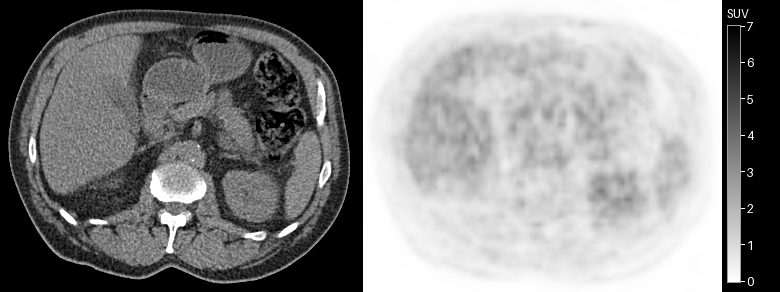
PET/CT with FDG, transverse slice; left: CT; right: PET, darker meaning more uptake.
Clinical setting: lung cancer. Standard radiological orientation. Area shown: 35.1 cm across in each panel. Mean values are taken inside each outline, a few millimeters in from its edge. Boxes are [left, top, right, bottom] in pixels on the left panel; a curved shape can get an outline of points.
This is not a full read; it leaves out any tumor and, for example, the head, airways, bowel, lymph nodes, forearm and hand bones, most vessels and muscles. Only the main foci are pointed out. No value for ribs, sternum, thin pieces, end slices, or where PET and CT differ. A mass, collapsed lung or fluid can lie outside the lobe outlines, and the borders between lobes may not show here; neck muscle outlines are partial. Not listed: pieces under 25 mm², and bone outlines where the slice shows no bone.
Abdomen.
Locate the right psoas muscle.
At [139, 185, 152, 208].
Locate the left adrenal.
At [219, 152, 236, 157].
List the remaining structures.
Aorta: [177, 140, 201, 160]; mean SUV 1.9
Right adrenal: [137, 143, 152, 151]
Stomach with its contents: [145, 32, 250, 100]; mean SUV 1.4
Liver: [40, 35, 143, 193]; mean SUV 2.0
IVC: [153, 134, 167, 142]
Left ribs: [320, 161, 330, 185] and [279, 223, 298, 236] and [245, 231, 265, 239]
Right ribs: [29, 137, 35, 160] and [60, 209, 75, 224] and [89, 220, 105, 224]
Left psoas muscle: [203, 183, 216, 213]
Left paraspinal muscles: [177, 225, 253, 267]; mean SUV 0.8
Left kidney: [222, 169, 278, 222]; mean SUV 2.3
Right paraspinal muscles: [92, 222, 165, 261]; mean SUV 0.8
Gallbladder: [125, 99, 138, 117]
Right kidney: [105, 177, 121, 187]
Vertebra: outline 156,177 166,194 192,195 197,189 202,189 203,185 204,193 190,202 162,201 153,192 152,181 and [162, 212, 185, 251]
Pancreas: [217, 105, 253, 153] and [168, 92, 215, 122]; mean SUV 1.9
Portal or splenic vein: [180, 108, 205, 119]
Spleen: [285, 132, 321, 217]; mean SUV 1.7